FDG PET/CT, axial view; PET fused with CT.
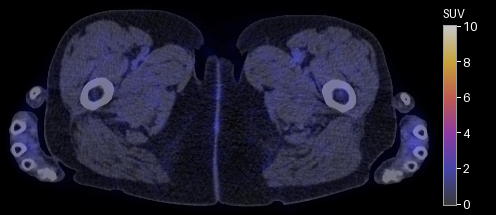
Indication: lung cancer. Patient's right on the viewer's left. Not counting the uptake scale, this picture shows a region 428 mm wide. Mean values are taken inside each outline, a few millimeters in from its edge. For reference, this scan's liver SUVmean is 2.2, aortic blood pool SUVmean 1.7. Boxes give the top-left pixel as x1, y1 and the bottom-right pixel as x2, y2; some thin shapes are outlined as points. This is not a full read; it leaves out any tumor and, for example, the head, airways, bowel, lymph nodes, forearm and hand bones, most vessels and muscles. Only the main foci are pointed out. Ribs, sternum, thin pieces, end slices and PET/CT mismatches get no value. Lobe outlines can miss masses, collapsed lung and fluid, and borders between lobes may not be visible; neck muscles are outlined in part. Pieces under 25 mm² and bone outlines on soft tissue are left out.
Upper thighs.
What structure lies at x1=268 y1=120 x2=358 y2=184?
Left gluteus maximus, SUVmean about 0.5.
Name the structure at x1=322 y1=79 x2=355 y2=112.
Left femur, SUVmean about 0.9.
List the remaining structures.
Right femur: x1=80 y1=77 x2=113 y2=110; SUVmean about 0.7
Right gluteus maximus: x1=74 y1=122 x2=161 y2=179; SUVmean about 0.5